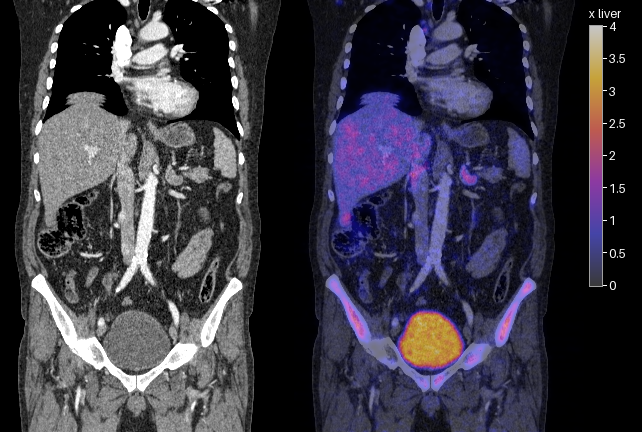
FDG PET/CT, coronal view; CT on the left, PET fused with CT on the right.
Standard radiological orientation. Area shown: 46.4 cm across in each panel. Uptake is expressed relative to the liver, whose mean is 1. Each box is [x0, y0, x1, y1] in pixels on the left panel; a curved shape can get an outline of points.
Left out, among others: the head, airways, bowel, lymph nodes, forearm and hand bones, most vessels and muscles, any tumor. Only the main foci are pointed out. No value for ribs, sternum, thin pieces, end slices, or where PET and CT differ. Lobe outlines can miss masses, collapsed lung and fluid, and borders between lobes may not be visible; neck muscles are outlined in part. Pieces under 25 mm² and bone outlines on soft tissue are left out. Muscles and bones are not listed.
The plane lies in the middle of the trunk.
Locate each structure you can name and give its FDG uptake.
Left adrenal gland [165, 165, 182, 185]: mean uptake 1.5 times the liver's. The liver is at [38, 104, 120, 220] and [127, 133, 136, 156], mean uptake on this slice 1.0 times the whole liver's mean. Left lower lobe outline 211,107 232,109 238,138 226,126 215,119 178,119 187,116 192,111 197,112 and [169, 120, 175, 121]: mean uptake 0.0 times the liver's. Right lower lobe, [43, 79, 126, 121], mean uptake 0.2 times the liver's. The right middle lobe is at [53, 64, 117, 87], mean uptake 0.1 times the liver's. Left upper lobe [164, 0, 232, 111]: mean uptake 0.1 times the liver's. Right upper lobe [56, 0, 125, 70]: mean uptake 0.1 times the liver's. Pancreas, [183, 167, 210, 183], mean uptake 0.4 times the liver's. Spleen, [212, 127, 236, 177], mean uptake 0.5 times the liver's. The stomach is at [158, 122, 194, 147], mean uptake 0.3 times the liver's. Myocardium [167, 81, 197, 116]: mean uptake 0.3 times the liver's. Left atrium, [131, 73, 175, 110], mean uptake 0.4 times the liver's. Right atrium at [133, 96, 142, 106]. The left ventricle is at [169, 85, 186, 110], mean uptake 0.4 times the liver's. Aorta [134, 172, 157, 258] and [139, 22, 167, 40]: mean uptake 0.5 times the liver's. Left iliac or femoral artery [140, 258, 153, 284] and [168, 302, 177, 325]: mean uptake 0.5 times the liver's. Right iliac or femoral artery, outline 133,258 139,259 139,262 130,279 123,287 117,290 and [98, 317, 103, 325], mean uptake 0.5 times the liver's. The left iliac or femoral vein is at [169, 325, 177, 340]. The right iliac or femoral vein is at [96, 324, 105, 335]. The inferior vena cava is at [117, 120, 133, 260], mean uptake 0.5 times the liver's. Portal and splenic vein: [85, 146, 99, 155] and [179, 165, 188, 170]. Pulmonary artery, [131, 44, 166, 65], mean uptake 0.3 times the liver's.
Further areas of uptake in the abdomen or pelvis: [106, 312, 167, 366]; peak uptake 3.6 times the liver's mean.